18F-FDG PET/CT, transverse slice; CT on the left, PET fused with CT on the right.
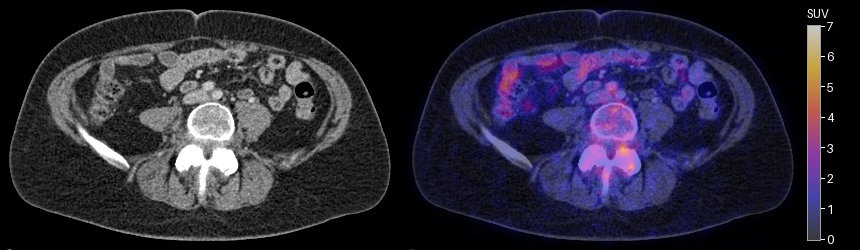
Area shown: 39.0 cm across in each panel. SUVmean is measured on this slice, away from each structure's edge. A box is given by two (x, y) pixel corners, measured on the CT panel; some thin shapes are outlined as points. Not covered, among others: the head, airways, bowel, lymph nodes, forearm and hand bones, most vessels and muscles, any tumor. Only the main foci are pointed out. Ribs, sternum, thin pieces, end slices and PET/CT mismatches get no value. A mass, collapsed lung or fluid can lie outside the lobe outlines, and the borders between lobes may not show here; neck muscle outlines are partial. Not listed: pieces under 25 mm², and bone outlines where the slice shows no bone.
Lower abdomen, at the iliac crests.
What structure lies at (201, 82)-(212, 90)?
Right common iliac artery.
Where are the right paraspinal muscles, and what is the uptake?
At (138, 160)-(197, 207); mean SUV 1.0.
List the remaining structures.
Right iliac bone: outline (76, 123) (80, 123) (90, 136) (122, 156) (128, 167) (116, 167) (99, 155) (79, 133)
Left psoas muscle: (236, 102)-(269, 138); mean SUV 1.0
Right common iliac vein: (183, 93)-(199, 104)
Left common iliac artery: (212, 90)-(222, 98)
Left common iliac vein: (200, 94)-(208, 101)
Right psoas muscle: (143, 106)-(179, 132); mean SUV 1.1
Vertebrae (parts of two levels): (187, 103)-(234, 139) and (175, 146)-(199, 170) and (216, 150)-(237, 172) and (183, 151)-(231, 178) and (200, 179)-(205, 193); mean SUV 2.4 outside the focus
Left paraspinal muscles: (212, 163)-(271, 209); mean SUV 1.0
Focal uptake at the edge of the spine, at (218, 145)-(223, 153): SUV up to 4.7 here. Uptake next to a vertebra can come from degenerative change or muscle, though infection, inflammation or a tumor can look alike.